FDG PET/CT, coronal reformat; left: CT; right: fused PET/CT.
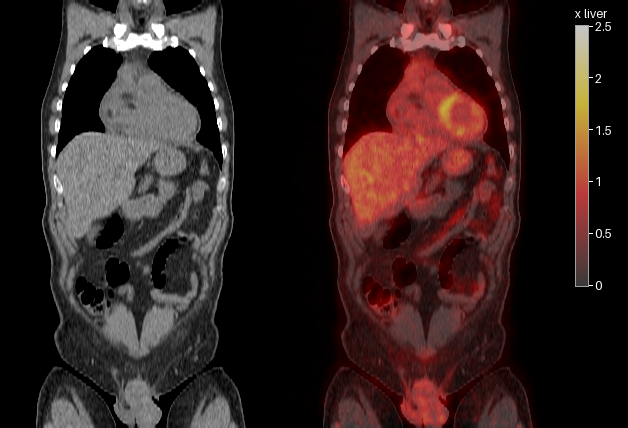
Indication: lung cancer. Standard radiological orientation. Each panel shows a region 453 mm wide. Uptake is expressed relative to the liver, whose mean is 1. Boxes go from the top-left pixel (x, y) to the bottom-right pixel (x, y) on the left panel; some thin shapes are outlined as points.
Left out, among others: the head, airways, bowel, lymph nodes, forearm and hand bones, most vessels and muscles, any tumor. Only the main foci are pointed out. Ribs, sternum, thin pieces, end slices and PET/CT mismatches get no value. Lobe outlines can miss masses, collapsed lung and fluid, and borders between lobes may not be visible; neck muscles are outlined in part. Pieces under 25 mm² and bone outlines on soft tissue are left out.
The plane lies in the front part of the trunk.
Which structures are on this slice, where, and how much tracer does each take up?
[{"structure": "gallbladder", "location": "(87, 225) to (99, 240)"}, {"structure": "liver", "location": "(57, 131) to (165, 236)", "uptake": "mean uptake on this slice 1.0 times the whole liver's mean"}, {"structure": "middle lobe of the right lung", "location": "(57, 94) to (103, 149)", "uptake": "about 0.3 x liver"}, {"structure": "upper lobe of the left lung", "location": "outline (167, 47) (181, 47) (182, 50) (190, 53) (198, 71) (209, 87) (214, 106) (217, 133) (219, 134) (220, 152) (222, 153) (220, 165) (211, 147) (205, 146) (204, 143) (200, 143) (197, 140) (197, 134) (200, 133) (202, 127) (202, 119) (196, 103) (184, 96) (183, 93) (180, 93) (179, 90) (176, 90) (175, 86) (171, 86) (167, 80) (164, 80) (157, 71) (151, 68) (151, 53) (162, 53)", "uptake": "about 0.2 x liver"}, {"structure": "upper lobe of the right lung", "location": "(65, 47) to (120, 99)", "uptake": "about 0.2 x liver"}, {"structure": "pancreas", "location": "(138, 175) to (153, 193)"}, {"structure": "stomach with its contents", "location": "outline (166, 147) (176, 147) (185, 156) (185, 168) (179, 174) (163, 178) (164, 181) (172, 181) (175, 187) (173, 196) (166, 197) (157, 215) (140, 215) (139, 218) (131, 218) (130, 215) (126, 215) (122, 208) (123, 203) (126, 203) (127, 200) (139, 200) (140, 197) (160, 196) (158, 181) (161, 180) (161, 175) (155, 168) (155, 156) (158, 150) (165, 150)", "uptake": "about 0.8 x liver"}, {"structure": "heart muscle", "location": "outline (168, 94) (174, 94) (175, 97) (184, 97) (188, 103) (194, 106) (197, 112) (198, 124) (189, 140) (181, 140) (180, 143) (179, 140) (166, 140) (166, 137) (158, 133) (152, 124) (152, 109) (162, 97) (167, 97)", "uptake": "about 1.3 x liver"}, {"structure": "right atrium", "location": "(99, 84) to (129, 130)", "uptake": "about 0.7 x liver"}, {"structure": "left ventricle", "location": "(163, 103) to (192, 136)", "uptake": "about 0.9 x liver"}, {"structure": "right ventricle", "location": "(125, 84) to (167, 140)", "uptake": "about 0.8 x liver"}, {"structure": "aorta", "location": "(117, 66) to (134, 90)"}, {"structure": "pulmonary artery", "location": "(139, 75) to (159, 83)", "uptake": "about 0.7 x liver"}, {"structure": "left clavicle", "location": "(152, 25) to (163, 40)"}, {"structure": "right clavicle", "location": "(114, 25) to (125, 36)"}, {"structure": "sternum", "location": "(119, 34) to (159, 49)"}, {"structure": "right ribs", "location": "(84, 47) to (89, 52) and (70, 66) to (74, 74) and (62, 81) to (66, 90) and (57, 100) to (61, 108) and (55, 122) to (59, 130) and (51, 147) to (55, 155) and (54, 175) to (61, 190)"}, {"structure": "left ribs", "location": "(190, 50) to (194, 55) and (200, 69) to (204, 74) and (208, 81) to (212, 90) and (214, 100) to (217, 108) and (217, 119) to (221, 130) and (222, 144) to (226, 158)"}]